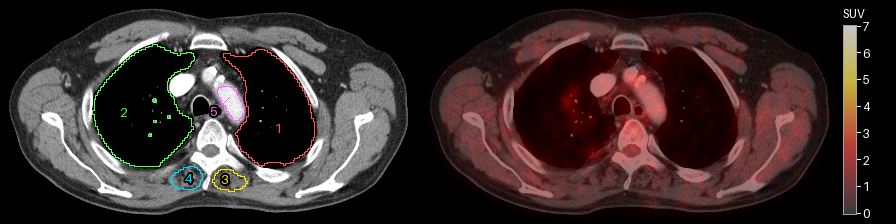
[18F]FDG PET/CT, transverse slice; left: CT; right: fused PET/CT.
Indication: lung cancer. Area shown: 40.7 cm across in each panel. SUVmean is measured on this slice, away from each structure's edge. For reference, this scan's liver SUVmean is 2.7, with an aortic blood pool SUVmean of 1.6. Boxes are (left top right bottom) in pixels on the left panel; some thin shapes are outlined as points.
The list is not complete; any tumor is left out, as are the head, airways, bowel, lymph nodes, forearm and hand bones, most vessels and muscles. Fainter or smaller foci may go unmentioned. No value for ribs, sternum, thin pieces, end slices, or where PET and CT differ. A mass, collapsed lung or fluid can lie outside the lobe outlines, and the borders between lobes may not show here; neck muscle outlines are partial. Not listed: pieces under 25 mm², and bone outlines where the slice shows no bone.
The slice passes through the chest.
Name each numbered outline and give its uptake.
1: upper lobe of the left lung, mean SUV 0.5, well below the liver
2: upper lobe of the right lung, mean SUV 0.6, well below the liver
3: left paraspinal muscles, mean SUV 0.7
4: right paraspinal muscles, mean SUV 0.8
5: aorta
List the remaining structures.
Lower lobe of the left lung: (263 163 282 166)
Left scapula: outline 369,112 372,118 358,129 357,148 335,177 342,184 332,190 315,190 295,196 300,189 305,190 327,180 344,163 357,139 354,120 356,116
Right scapula: outline 47,112 54,113 60,118 63,127 63,140 69,150 84,165 90,168 102,182 118,190 128,192 129,196 99,190 100,182 96,176 90,170 83,167 69,153 62,141 60,130 42,117
Sternum: (190 33 225 49)
Vertebrae (parts of two levels): (191 119 242 172) and (203 175 210 188); mean SUV 1.9
Right ribs: (118 36 157 63) and (83 90 91 126) and (92 142 123 172)
Left ribs: outline 275,50 290,59 291,63 304,76 316,98 316,106 312,105 300,79 and (228 136 240 154) and (305 139 321 165) and (255 167 287 182)